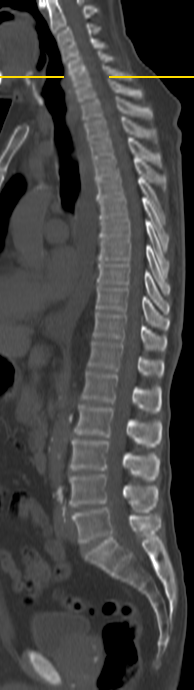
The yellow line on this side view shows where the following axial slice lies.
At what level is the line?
Level: C6.
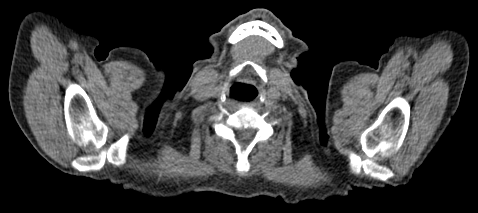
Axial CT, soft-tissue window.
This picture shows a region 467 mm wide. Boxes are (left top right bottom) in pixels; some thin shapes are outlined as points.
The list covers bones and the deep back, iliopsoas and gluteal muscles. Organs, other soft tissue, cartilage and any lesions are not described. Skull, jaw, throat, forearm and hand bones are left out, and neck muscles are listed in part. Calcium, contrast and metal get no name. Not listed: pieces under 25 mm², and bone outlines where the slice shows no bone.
[{"structure": "C6 vertebra", "location": "outline 221,108 229,114 243,108 260,116 266,113 262,119 264,122 276,122 271,125 271,135 255,142 246,154 246,170 237,169 237,148 230,138 223,136 233,137 241,148 245,148 254,141 260,128 227,124 229,116 226,113 219,119 212,118 220,115"}, {"structure": "part of C7", "location": "(215 123 233 136)"}, {"structure": "left clavicle", "location": "(347 153 361 172)"}, {"structure": "right clavicle", "location": "(107 135 129 164)"}, {"structure": "left humerus", "location": "(360 98 408 160)"}, {"structure": "right humerus", "location": "(65 85 108 151)"}, {"structure": "left scapula", "location": "(362 157 392 180)"}, {"structure": "right scapula", "location": "(73 148 106 171)"}, {"structure": "left deep back muscles (part)", "location": "(252 143 276 169)"}, {"structure": "right deep back muscles (part)", "location": "(204 140 231 167)"}]